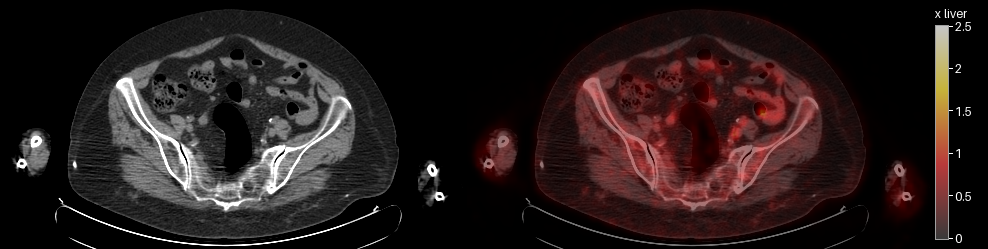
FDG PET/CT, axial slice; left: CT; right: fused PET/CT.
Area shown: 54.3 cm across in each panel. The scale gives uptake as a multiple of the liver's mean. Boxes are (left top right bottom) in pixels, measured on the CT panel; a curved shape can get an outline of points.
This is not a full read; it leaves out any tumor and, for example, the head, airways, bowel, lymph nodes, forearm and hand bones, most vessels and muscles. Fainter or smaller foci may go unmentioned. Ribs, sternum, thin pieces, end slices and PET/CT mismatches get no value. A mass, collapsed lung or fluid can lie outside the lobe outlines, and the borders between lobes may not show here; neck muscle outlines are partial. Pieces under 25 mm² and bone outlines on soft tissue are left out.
Pelvic level.
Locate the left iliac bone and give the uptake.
Outline 338,96 343,97 350,105 343,119 329,134 304,151 284,184 270,193 273,169 284,148 302,146 319,133 326,124 333,99; about 0.6 x liver.
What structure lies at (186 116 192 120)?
Right iliac artery.
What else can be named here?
Right iliopsoas muscle: outline 141,101 162,122 168,123 173,116 181,117 185,126 179,136 171,137 157,130 144,114; about 0.4 x liver
Left gluteus maximus: (270 170 328 205); about 0.2 x liver
Left gluteus medius: outline 348,118 353,124 353,134 347,152 337,159 295,175 295,168 306,153 332,136; about 0.3 x liver
Left iliac vein: (267 128 274 136)
Right gluteus medius: outline 112,104 116,104 128,123 156,150 162,161 161,168 114,140 109,118; about 0.4 x liver
Right gluteus maximus: (119 155 193 206); about 0.3 x liver
Right iliac vein: (186 124 192 131)
Right iliac bone: outline 123,78 131,79 139,105 152,126 178,143 187,167 185,187 171,175 156,139 139,123 116,87 117,82; about 0.6 x liver
Left iliac artery: (269 118 274 123)
Left psoas muscle: (272 120 289 137); about 0.4 x liver
Right gluteus minimus: outline 119,96 124,99 146,134 128,118 121,105
Sacrum: outline 183,146 191,153 198,168 198,178 204,188 213,189 219,184 241,181 245,193 250,192 255,184 251,178 242,179 246,171 259,164 266,150 277,146 282,150 273,161 268,189 260,198 244,200 225,210 212,199 198,200 188,188 189,168; about 0.5 x liver
Left iliacus muscle: outline 321,123 323,123 323,126 314,137 298,145 288,144 290,139 317,128